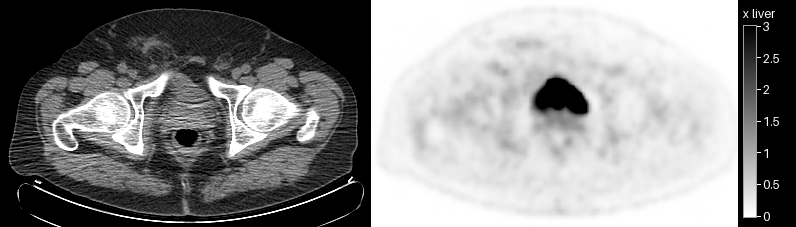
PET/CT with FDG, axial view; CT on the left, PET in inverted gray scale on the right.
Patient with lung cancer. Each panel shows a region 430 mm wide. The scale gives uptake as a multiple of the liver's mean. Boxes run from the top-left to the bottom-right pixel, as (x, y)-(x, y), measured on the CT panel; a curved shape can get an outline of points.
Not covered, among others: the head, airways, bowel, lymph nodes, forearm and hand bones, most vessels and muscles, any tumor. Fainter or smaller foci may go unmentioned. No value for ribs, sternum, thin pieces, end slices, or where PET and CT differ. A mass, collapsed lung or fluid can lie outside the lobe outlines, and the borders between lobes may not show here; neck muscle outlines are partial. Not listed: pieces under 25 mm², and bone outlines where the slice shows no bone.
Pelvis.
Anatomy and uptake:
- Bladder: (171, 74)-(212, 111); peak above the display maximum of 3 x liver
- Left femoral artery: (241, 64)-(250, 73)
- Right femoral artery: (118, 64)-(126, 73)
- Left femoral vein: (231, 68)-(241, 79)
- Right femoral vein: (128, 69)-(136, 78)
- Left gluteus maximus: (203, 146)-(314, 200); about 0.3 x liver
- Right gluteus maximus: (50, 151)-(167, 195); about 0.3 x liver
- Right gluteus medius: (42, 114)-(49, 124)
- Left iliopsoas muscle: (255, 64)-(286, 87); about 0.3 x liver
- Right iliopsoas muscle: (87, 70)-(115, 87); about 0.4 x liver
- Left pelvic bone around the acetabulum: outline (208, 78) (226, 85) (249, 87) (250, 93) (236, 106) (236, 115) (265, 134) (262, 139) (232, 156) (229, 156) (233, 133) (228, 103) (214, 94); about 0.6 x liver
- Right acetabulum, superior pubic ramus and ischium: outline (164, 73) (168, 73) (168, 78) (161, 92) (143, 102) (142, 153) (133, 153) (112, 138) (135, 117) (134, 107) (124, 93) (128, 89) (149, 84); about 0.8 x liver
- Left femur: (242, 88)-(299, 132) and (300, 110)-(317, 140); about 0.3 x liver
- Right femur: (53, 92)-(130, 149); about 0.6 x liver